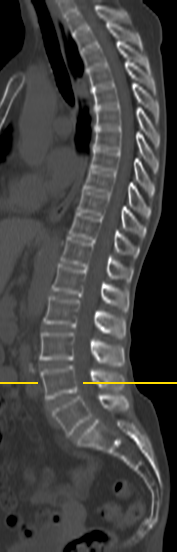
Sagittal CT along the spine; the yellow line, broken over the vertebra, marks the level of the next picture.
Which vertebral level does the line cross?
Level: L4.
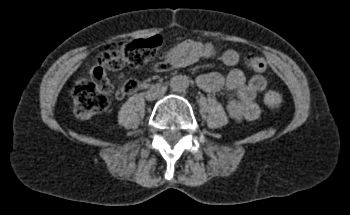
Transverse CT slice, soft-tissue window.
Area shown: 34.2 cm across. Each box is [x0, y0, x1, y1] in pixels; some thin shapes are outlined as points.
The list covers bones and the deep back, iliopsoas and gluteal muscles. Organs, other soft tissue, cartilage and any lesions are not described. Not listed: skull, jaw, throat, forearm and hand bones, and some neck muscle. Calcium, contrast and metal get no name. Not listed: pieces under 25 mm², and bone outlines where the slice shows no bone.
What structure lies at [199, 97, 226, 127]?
Left psoas.
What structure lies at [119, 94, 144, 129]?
Right psoas.
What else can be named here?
Right deep back muscles: [104, 147, 163, 184]
L4 vertebra: [150, 96, 195, 129] and outline 188,136 196,149 185,149 180,153 173,162 172,176 165,178 168,164 160,151 151,146 153,140 156,137 161,139 173,150 180,140
Left deep back muscles: [179, 147, 239, 184]